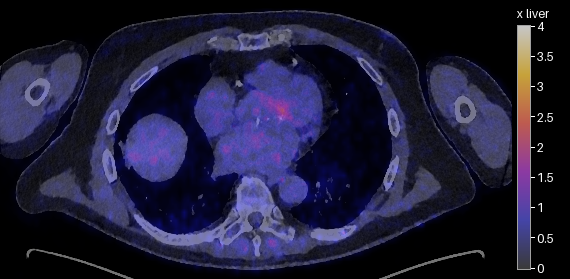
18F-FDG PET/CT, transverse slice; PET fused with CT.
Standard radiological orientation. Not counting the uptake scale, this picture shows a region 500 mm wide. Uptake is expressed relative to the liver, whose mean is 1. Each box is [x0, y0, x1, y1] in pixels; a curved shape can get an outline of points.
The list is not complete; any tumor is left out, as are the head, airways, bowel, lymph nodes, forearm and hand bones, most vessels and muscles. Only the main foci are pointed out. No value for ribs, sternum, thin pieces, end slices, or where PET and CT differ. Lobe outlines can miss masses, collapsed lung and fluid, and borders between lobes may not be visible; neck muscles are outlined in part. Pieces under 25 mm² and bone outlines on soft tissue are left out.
Lower chest and upper abdomen.
Liver, [121, 112, 188, 183], mean uptake on this slice 0.8 times the whole liver's mean. Left lower lobe, [292, 99, 392, 227], mean uptake 0.2 times the liver's. Right lower lobe, [115, 136, 235, 234] and [115, 129, 123, 140], mean uptake 0.3 times the liver's. Right middle lobe [116, 55, 208, 138]: mean uptake 0.1 times the liver's. The left upper lobe is at outline 302,44 324,44 346,53 366,70 380,93 380,98 356,106 320,146 316,146 316,142 333,125 339,99 327,73 296,51 296,46, mean uptake 0.1 times the liver's. Myocardium [266, 71, 323, 130]: mean uptake 0.7 times the liver's. The left atrium is at [218, 120, 297, 170], mean uptake 0.8 times the liver's. Right atrium [195, 79, 236, 135]: mean uptake 0.7 times the liver's. Left ventricle [263, 84, 311, 126]: mean uptake 1.2 times the liver's. Right ventricle [243, 60, 291, 93]: mean uptake 0.6 times the liver's. Aorta [279, 175, 307, 203] and [236, 98, 257, 118]: mean uptake 0.7 times the liver's. Left deep back muscles, [261, 234, 308, 255], mean uptake 0.7 times the liver's. The right deep back muscles are at [209, 236, 253, 256], mean uptake 0.8 times the liver's. The left humerus is at [454, 95, 476, 123], mean uptake 0.2 times the liver's. Right humerus, [24, 78, 49, 105], mean uptake 0.3 times the liver's. The sternum is at [237, 33, 270, 49]. Vertebrae (parts of two levels), [219, 178, 294, 244] and [253, 238, 260, 257], mean uptake 0.6 times the liver's. The right ribs are at [131, 67, 156, 90] and [106, 110, 119, 133] and [103, 150, 116, 183] and outline 234,208 235,219 219,236 193,244 164,243 147,232 135,218 137,216 165,233 197,234 225,226. Left ribs: [358, 59, 382, 84] and [388, 110, 399, 136] and [383, 157, 397, 190] and [273, 208, 280, 218] and [304, 225, 354, 240].